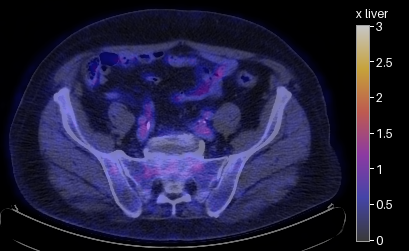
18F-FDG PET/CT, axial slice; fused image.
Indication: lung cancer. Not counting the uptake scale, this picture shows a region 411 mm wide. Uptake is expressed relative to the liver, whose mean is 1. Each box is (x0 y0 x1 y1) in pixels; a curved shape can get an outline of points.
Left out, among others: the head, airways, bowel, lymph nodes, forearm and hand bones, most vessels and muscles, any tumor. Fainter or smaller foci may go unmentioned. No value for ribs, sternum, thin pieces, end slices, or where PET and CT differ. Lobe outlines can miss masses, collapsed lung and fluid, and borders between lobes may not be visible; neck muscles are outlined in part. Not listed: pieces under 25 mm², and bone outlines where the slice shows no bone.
Pelvic level.
| Structure | Location | Uptake |
|---|---|---|
| left iliac artery | (204 112 212 119) | - |
| right iliac artery | (138 115 146 124) | - |
| left iliac vein | (191 124 213 140) | - |
| right iliac vein | (136 125 147 141) | - |
| left paraspinal muscles | (179 204 201 218) | about 0.3 x liver |
| right paraspinal muscles | (146 203 168 218) | about 0.4 x liver |
| left gluteus maximus | (227 170 295 219) | about 0.3 x liver |
| right gluteus maximus | outline 51,166 98,193 112,209 113,216 105,217 86,210 67,199 47,175 47,169 | about 0.3 x liver |
| left gluteus medius | outline 294,108 302,113 307,125 308,142 305,152 252,185 240,188 239,181 245,168 285,136 288,117 | about 0.3 x liver |
| right gluteus medius | outline 42,123 53,127 102,172 106,180 104,187 90,183 43,154 38,142 38,128 | about 0.4 x liver |
| right gluteus minimus | (51 107 72 141) | - |
| left iliacus muscle | outline 270,95 274,97 274,108 265,132 248,147 234,150 234,140 257,125 | about 0.2 x liver |
| left psoas muscle | (212 104 239 134) | about 0.3 x liver |
| right iliacus muscle | outline 76,106 96,132 113,138 114,145 110,150 100,150 85,139 75,118 | about 0.3 x liver |
| right psoas muscle | (109 105 133 134) | about 0.3 x liver |
| left iliac bone | outline 278,87 283,87 291,95 283,108 276,134 245,161 231,199 217,216 210,216 206,201 218,185 229,156 246,151 265,134 | about 0.5 x liver |
| right iliac bone | outline 63,88 68,89 74,119 84,138 102,152 117,151 120,168 141,204 141,211 136,217 127,215 115,201 97,157 66,131 59,105 54,100 54,95 | about 0.5 x liver |
| sacrum | (117 149 227 213) | about 0.7 x liver |
| vertebra | (152 134 192 143) | - |